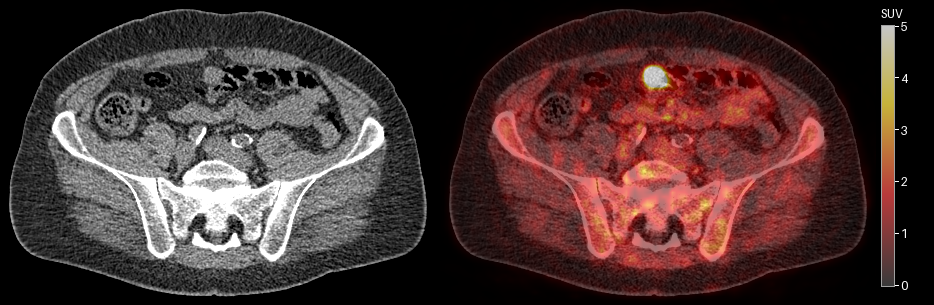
[18F]FDG PET/CT, transverse slice; left: CT; right: fused PET/CT.
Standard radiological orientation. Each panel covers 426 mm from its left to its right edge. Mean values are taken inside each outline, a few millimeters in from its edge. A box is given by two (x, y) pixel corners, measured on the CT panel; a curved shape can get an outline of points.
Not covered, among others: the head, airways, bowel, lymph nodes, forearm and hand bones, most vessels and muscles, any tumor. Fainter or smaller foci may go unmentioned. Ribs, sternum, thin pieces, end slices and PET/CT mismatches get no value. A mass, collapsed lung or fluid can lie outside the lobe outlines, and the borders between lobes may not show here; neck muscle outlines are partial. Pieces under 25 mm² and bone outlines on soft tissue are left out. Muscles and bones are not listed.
Pelvic level.
The left iliac artery is at (231, 134)-(255, 148). The right iliac artery is at (188, 126)-(205, 142). Left iliac vein, (205, 137)-(253, 170), SUVmean about 1.8. Right iliac vein, (176, 141)-(193, 166), SUVmean about 1.9.
There is also increased uptake at (204, 66)-(227, 87) (peak over SUV 5, where the scale ends), outside the named organs.